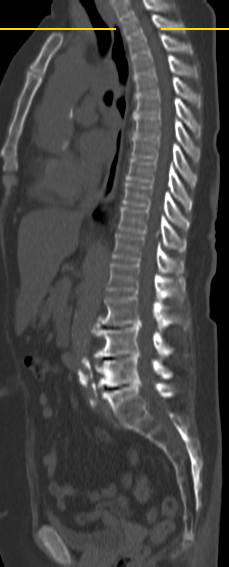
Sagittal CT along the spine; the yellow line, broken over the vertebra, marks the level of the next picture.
The line crosses the T2 vertebral body.
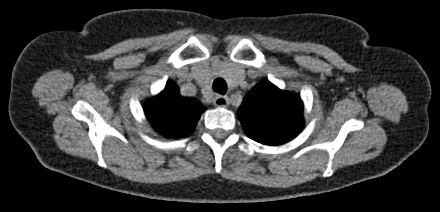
Transverse CT slice, soft-tissue window.
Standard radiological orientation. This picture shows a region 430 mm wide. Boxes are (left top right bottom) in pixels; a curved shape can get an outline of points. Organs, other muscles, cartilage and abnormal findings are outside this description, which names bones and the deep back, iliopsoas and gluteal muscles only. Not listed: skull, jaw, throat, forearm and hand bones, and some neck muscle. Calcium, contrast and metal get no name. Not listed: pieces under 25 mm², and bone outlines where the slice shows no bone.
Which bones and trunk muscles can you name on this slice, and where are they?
T2 vertebra: (205 107 235 129) and outline 202,136 206,139 212,139 216,144 220,145 238,138 235,143 229,144 222,151 219,158 221,169 216,170 216,156 213,148 203,140. Part of T3: (240 144 252 154) and (226 134 236 140) and (188 142 196 149) and (203 134 210 138). The left 1st rib is at (268 76 284 87). Left 2nd rib: (300 90 312 112). Left 3rd rib: outline 313,121 309,135 298,146 282,152 254,150 244,138 268,147 278,147 293,141. Right 1st rib at (151 79 165 93). The right 2nd rib is at (131 101 144 121). Right 3rd rib: (142 134 184 147). The left clavicle is at (231 39 265 66). Right clavicle: (167 37 208 66). Left scapula at outline 349,119 357,119 363,125 346,135 333,156 329,175 324,175 328,163 325,150 317,153 304,151 297,155 316,143 334,139. Right scapula at outline 80,100 87,102 122,137 108,136 103,140 101,155 105,165 99,164 88,124 72,113. Left deep back muscles: (223 147 250 170). Right deep back muscles at (185 145 213 167).